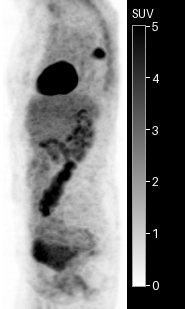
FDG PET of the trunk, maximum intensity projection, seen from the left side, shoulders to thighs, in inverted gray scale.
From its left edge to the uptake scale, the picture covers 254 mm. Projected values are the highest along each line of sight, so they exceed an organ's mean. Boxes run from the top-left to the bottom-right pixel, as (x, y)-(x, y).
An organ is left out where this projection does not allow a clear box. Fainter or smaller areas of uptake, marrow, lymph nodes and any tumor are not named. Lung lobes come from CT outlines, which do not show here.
Organs that stand out:
- Heart: (30, 56)-(83, 99); peak over SUV 5, where the scale ends
- Liver: (23, 86)-(99, 158); projected value about SUV 3.0
- Urinary bladder: (31, 236)-(75, 272); peak over SUV 5, where the scale ends
- Kidney region: (57, 106)-(96, 170); peak over SUV 5, where the scale ends
Focal uptake at the level of the chest, at (91, 47)-(105, 59): peak over SUV 5, where the scale ends. Focal uptake at the level of the abdomen, at (39, 140)-(57, 147): peak SUV 4.9 in this picture.
There is also increased uptake at (39, 163)-(71, 216) on this projection (peak over SUV 5, where the scale ends).